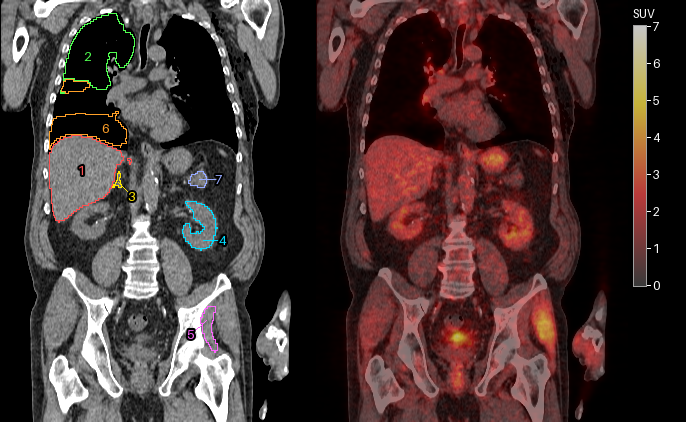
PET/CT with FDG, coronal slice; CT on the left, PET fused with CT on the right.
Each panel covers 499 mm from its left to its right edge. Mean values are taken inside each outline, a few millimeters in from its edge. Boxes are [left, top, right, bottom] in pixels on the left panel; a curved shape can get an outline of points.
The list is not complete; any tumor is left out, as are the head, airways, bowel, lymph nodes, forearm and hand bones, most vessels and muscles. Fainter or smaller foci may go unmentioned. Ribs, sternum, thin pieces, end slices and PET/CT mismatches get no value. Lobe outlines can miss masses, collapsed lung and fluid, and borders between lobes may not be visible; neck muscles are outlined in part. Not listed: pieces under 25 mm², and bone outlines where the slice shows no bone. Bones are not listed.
The plane lies in the middle of the trunk.
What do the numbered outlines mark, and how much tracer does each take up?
1: liver, SUVmean about 2.1
2: right upper lobe, SUVmean about 0.4
3: right adrenal gland
4: left kidney, SUVmean about 2.5
5: left gluteus minimus, SUVmean about 1.4
6: right lower lobe, SUVmean about 0.3
7: pancreas, SUVmean about 1.1
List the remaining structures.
Left adrenal gland: [169, 182, 180, 190]
Urinary bladder: [137, 336, 146, 338]
Right kidney: [71, 203, 107, 239]; SUVmean about 2.3
Left lower lobe: [162, 111, 236, 151]; SUVmean about 0.3
Right middle lobe: [53, 86, 106, 117] and [112, 109, 115, 112]; SUVmean about 0.3
Left upper lobe: [160, 17, 231, 125]; SUVmean about 0.4
Spleen: [219, 150, 223, 153]
Stomach: [161, 146, 191, 173]; SUVmean about 2.8
Myocardium: [152, 111, 182, 140]; SUVmean about 0.8
Left atrium: [124, 94, 165, 128]; SUVmean about 1.4
Left ventricle: [155, 114, 171, 132]
Aorta: [141, 167, 157, 213] and [148, 47, 165, 61]; SUVmean about 1.7
Inferior vena cava: [121, 148, 126, 157] and [129, 131, 131, 138]
Portal and splenic vein: [185, 176, 189, 179]
Pulmonary artery: [108, 75, 145, 98] and [149, 69, 164, 82]; SUVmean about 1.8
Left gluteus medius: [216, 291, 237, 348]; SUVmean about 2.2 outside the focus
Right gluteus medius: [44, 278, 76, 361]; SUVmean about 1.3
Right gluteus minimus: outline 82,308 84,309 86,323 81,344 75,352 65,353 73,342 80,318 80,309; SUVmean about 1.1
Left iliopsoas: [162, 240, 213, 307]; SUVmean about 1.1
Right iliopsoas: [76, 238, 121, 297]; SUVmean about 0.9
A focus of increased uptake lies in the left gluteus medius, at [222, 315, 234, 337]; peak SUV 4.6 in this picture.